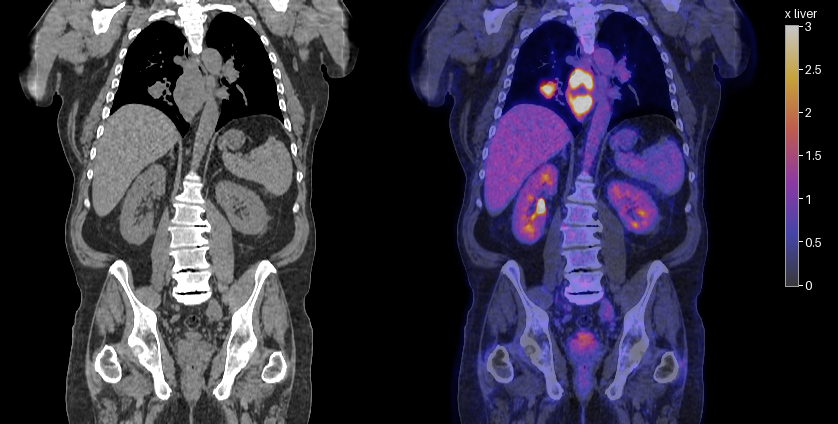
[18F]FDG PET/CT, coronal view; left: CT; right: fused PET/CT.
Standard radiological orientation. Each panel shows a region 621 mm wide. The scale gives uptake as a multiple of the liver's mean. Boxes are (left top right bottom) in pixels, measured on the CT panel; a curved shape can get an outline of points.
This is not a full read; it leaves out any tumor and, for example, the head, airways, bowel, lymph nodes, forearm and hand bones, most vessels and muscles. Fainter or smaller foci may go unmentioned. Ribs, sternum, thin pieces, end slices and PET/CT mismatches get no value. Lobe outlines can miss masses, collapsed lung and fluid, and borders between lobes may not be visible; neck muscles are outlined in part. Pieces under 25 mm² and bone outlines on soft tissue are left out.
The plane lies in the back part of the trunk.
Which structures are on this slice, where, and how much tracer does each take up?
| Structure | Location | Uptake |
|---|---|---|
| right adrenal | (168 148 173 160) | - |
| bladder | (192 334 200 339) | - |
| left kidney | (215 180 266 234) | about 1.1 x liver |
| right kidney | (120 165 165 243) | about 1.3 x liver |
| liver | (91 105 178 217) | mean uptake on this slice 1.1 times the whole liver's mean |
| lower lobe of the left lung | (215 79 282 130) | about 0.2 x liver |
| lower lobe of the right lung | outline 153,77 157,78 145,84 145,95 156,103 166,101 168,105 173,104 168,100 168,98 172,98 177,112 185,123 189,124 184,136 182,136 167,113 162,112 151,104 126,102 116,108 114,112 109,113 114,104 115,94 120,83 145,83 and outline 179,69 181,69 181,72 176,77 172,89 172,83 170,80 168,80 167,75 169,75 170,73 175,73 | about 0.3 x liver |
| upper lobe of the left lung | (206 13 275 85) | about 0.3 x liver |
| upper lobe of the right lung | (120 21 184 82) | about 0.3 x liver |
| spleen | (222 137 291 194) | about 0.8 x liver |
| stomach with its contents | (217 129 244 149) | about 0.7 x liver |
| left atrium | (189 92 202 104) | - |
| aorta | (192 99 218 166) and (201 49 220 74) | about 0.9 x liver |
| left iliac vein | (209 298 221 320) | about 0.9 x liver |
| pulmonary artery | (220 64 235 76) | about 0.9 x liver |
| left gluteus maximus | (269 405 280 423) | about 0.2 x liver |
| right gluteus maximus | (102 403 112 423) | - |
| left gluteus medius | (262 276 285 346) | about 0.3 x liver |
| right gluteus medius | (96 278 120 346) | about 0.3 x liver |
| left gluteus minimus | (252 296 265 344) | about 0.3 x liver |
| right gluteus minimus | outline 118,285 125,291 131,304 133,324 123,344 111,344 120,339 125,324 125,306 121,299 | about 0.3 x liver |
| left iliopsoas muscle | (206 204 254 310) | about 0.2 x liver |
| right iliopsoas muscle | outline 164,214 167,216 167,250 172,267 170,280 161,289 154,309 150,309 143,301 138,299 132,287 134,289 144,289 152,284 154,242 157,227 | about 0.3 x liver |
| left iliac bone, acetabulum and ischium | outline 262,261 268,261 274,268 275,273 271,273 263,281 255,298 251,313 251,325 257,340 254,348 249,353 248,361 235,373 228,395 224,399 217,399 214,388 223,378 226,365 226,345 232,333 232,317 235,311 252,294 256,284 256,270 | about 0.4 x liver |
| right iliac bone, acetabulum and ischium | outline 116,261 122,261 125,265 130,290 155,315 155,331 159,343 159,352 161,353 161,370 165,382 171,388 167,399 162,399 157,395 155,377 152,371 147,369 143,363 140,363 133,345 128,340 134,325 134,310 124,287 121,286 120,281 114,274 109,271 110,266 114,265 | about 0.4 x liver |
| sacrum | (176 293 210 303) | about 0.7 x liver |
| left femur | (262 351 285 382) | about 0.1 x liver |
| right femur | (95 345 120 382) and (133 347 138 355) | about 0.2 x liver |
| left scapula | (269 0 287 10) | about 0.5 x liver |
| right scapula | (92 2 124 35) | about 0.4 x liver |
| vertebrae (parts of 10 levels) | (165 0 197 7) and (179 4 201 20) and (184 19 202 35) and (189 36 202 50) and (186 174 196 179) and (179 182 201 202) and (173 204 202 224) and (171 227 204 247) and (173 248 207 271) and (173 272 210 292) | about 0.7 x liver |
| right ribs | (149 9 174 20) and (176 21 181 25) and (128 30 139 38) and (120 49 125 57) and (115 66 120 74) and (111 79 118 87) and (107 92 113 102) and (102 107 108 119) and (97 126 102 138) and (91 148 95 158) and (87 171 92 179) and (85 199 89 207) | - |
| left ribs | (204 4 235 10) and (203 15 205 20) and (244 17 255 25) and (261 36 267 44) and (269 53 275 63) and (273 69 280 78) and (278 84 283 93) and (279 99 284 110) and (285 120 290 130) and (291 144 296 155) and (297 173 302 181) and (293 204 298 211) | - |
On PET there is increased uptake at (241 223 243 226) and (247 212 251 215), in or next to the left kidney (highest among them: up to 2.3 x liver). Increased uptake in or close to the right kidney lies at (133 225 139 230), (139 199 153 219) and (151 174 155 179); brightest of these: peak above the display maximum of 3 x liver.
An area of increased uptake lies in the chest, near the midline, next to the lower lobe of the right lung, covering (174 68 202 117); peak above the display maximum of 3 x liver. There is a focus of increased uptake in the right lung field, in or next to the lower lobe of the right lung (peak above the display maximum of 3 x liver), at (147 81 163 97).